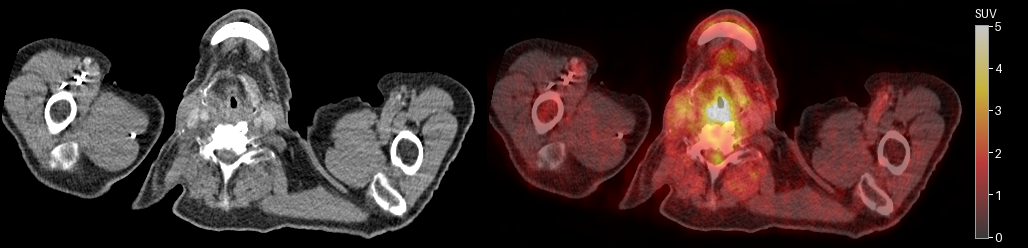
[18F]FDG PET/CT, transverse slice; CT on the left, PET fused with CT on the right.
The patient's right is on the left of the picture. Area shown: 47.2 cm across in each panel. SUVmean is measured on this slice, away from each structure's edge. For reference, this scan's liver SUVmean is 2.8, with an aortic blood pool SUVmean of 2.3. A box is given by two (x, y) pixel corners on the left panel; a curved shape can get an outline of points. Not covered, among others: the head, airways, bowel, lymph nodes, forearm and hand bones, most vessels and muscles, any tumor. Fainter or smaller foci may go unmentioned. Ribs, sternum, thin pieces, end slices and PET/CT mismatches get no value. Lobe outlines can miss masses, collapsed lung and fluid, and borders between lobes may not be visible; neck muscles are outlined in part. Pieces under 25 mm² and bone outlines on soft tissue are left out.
Level of the lower cervical spine.
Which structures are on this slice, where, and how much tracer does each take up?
[{"structure": "left deep back muscles (part)", "location": "(234, 170)-(265, 202)", "uptake": "SUVmean 1.7"}, {"structure": "right deep back muscles (part)", "location": "(189, 164)-(216, 196)", "uptake": "SUVmean 1.5"}, {"structure": "left humerus", "location": "(391, 130)-(422, 175)", "uptake": "SUVmean 0.8"}, {"structure": "right humerus", "location": "(45, 91)-(75, 133)", "uptake": "SUVmean 1.2"}, {"structure": "left scapula", "location": "(372, 174)-(404, 215)", "uptake": "SUVmean 0.8"}, {"structure": "right scapula", "location": "(50, 144)-(76, 168)"}, {"structure": "cervical vertebrae (parts of two levels)", "location": "(197, 123)-(250, 157) and outline (260, 149) (267, 149) (262, 153) (260, 160) (238, 163) (230, 177) (224, 180) (221, 164) (231, 166) (246, 153)", "uptake": "SUVmean 2.5"}]
There is a focus of increased uptake at the level of the lower neck, near the midline, next to the spine (peak above SUV 5, the top of the scale), at (217, 95)-(245, 125).